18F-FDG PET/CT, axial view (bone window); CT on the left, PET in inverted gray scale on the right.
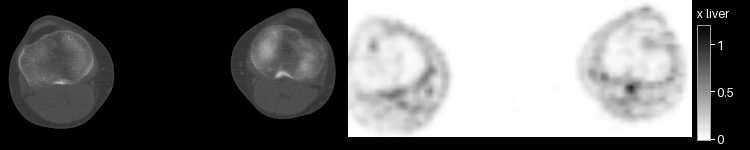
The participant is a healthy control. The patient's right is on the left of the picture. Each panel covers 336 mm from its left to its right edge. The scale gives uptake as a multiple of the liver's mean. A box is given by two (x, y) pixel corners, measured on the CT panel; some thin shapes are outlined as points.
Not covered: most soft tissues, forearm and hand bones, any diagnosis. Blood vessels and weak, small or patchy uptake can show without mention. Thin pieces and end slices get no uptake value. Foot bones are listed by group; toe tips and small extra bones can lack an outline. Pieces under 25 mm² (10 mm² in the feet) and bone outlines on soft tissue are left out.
Knee region.
The left tibia is at (251, 25)-(324, 79), mean uptake 0.1 times the liver's. Right tibia (18, 30)-(93, 86): mean uptake 0.1 times the liver's.